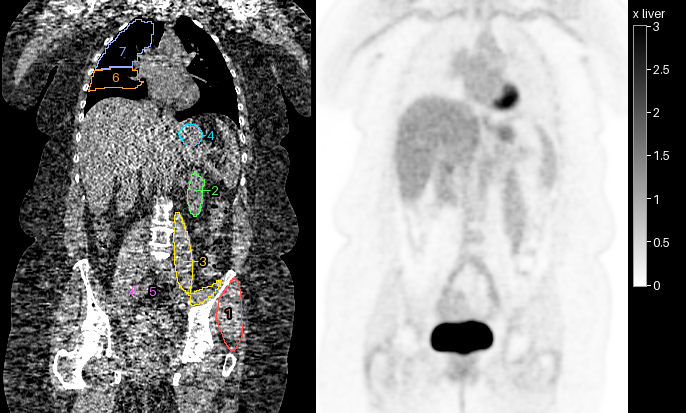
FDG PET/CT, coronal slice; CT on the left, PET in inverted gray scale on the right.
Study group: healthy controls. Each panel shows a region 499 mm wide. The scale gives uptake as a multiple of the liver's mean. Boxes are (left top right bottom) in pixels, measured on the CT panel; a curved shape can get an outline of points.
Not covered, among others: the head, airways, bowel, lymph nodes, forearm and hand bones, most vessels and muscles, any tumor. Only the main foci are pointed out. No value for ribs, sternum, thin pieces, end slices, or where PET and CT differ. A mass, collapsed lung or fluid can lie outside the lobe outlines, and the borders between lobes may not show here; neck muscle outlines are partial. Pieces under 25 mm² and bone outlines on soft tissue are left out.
The plane lies in the middle of the trunk.
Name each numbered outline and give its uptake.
1: left gluteus medius, mean uptake 0.3 times the liver's
2: left kidney, mean uptake 0.9 times the liver's
3: left iliopsoas, mean uptake 0.2 times the liver's
4: stomach, mean uptake 1.2 times the liver's
5: right iliac artery
6: right middle lobe, mean uptake 0.2 times the liver's
7: right upper lobe, mean uptake 0.2 times the liver's
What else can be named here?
Left adrenal gland: (179 161 182 170)
Urinary bladder: (122 343 128 346)
Right kidney: (118 185 137 216)
Liver: (79 100 163 216); mean uptake on this slice 1.0 times the whole liver's mean
Left lower lobe: (177 100 238 126); mean uptake 0.3 times the liver's
Right lower lobe: outline 144,82 145,94 142,99 129,100 121,97 107,97 106,99 98,100 84,113 88,92 105,88 135,89; mean uptake 0.3 times the liver's
Left upper lobe: (175 19 235 103); mean uptake 0.3 times the liver's
Pancreas: (182 148 209 163); mean uptake 0.6 times the liver's
Spleen: (216 120 239 189); mean uptake 0.7 times the liver's
Myocardium: (179 85 199 104); mean uptake 2.6 times the liver's
Left atrium: (148 66 182 97); mean uptake 0.8 times the liver's
Aorta: (161 144 174 194) and (161 40 179 53); mean uptake 0.8 times the liver's
Left iliac vein: outline 165,261 170,262 174,269 176,282 182,290 182,298 184,299 182,305 177,304 171,281 161,270 161,265; mean uptake 0.8 times the liver's
Right iliac vein: (135 253 150 283) and (120 294 131 312); mean uptake 0.7 times the liver's
Inferior vena cava: (140 151 156 197) and (141 101 156 122); mean uptake 0.8 times the liver's
Pulmonary artery: (143 56 167 65) and (173 50 185 61); mean uptake 0.8 times the liver's
Left gluteus maximus: (226 401 229 409)
Right gluteus medius: (51 271 81 349); mean uptake 0.3 times the liver's
Left gluteus minimus: outline 212,312 213,321 215,322 215,329 217,330 218,336 220,338 220,345 214,339 214,334 211,326
Right gluteus minimus: outline 82,290 85,291 87,297 86,315 75,336 63,348 63,344 71,336 80,311 80,291; mean uptake 0.3 times the liver's
Right iliopsoas: outline 139,220 142,220 145,227 145,238 142,252 140,253 140,261 135,271 134,285 131,287 128,296 111,314 107,315 94,296 89,276 90,271 93,272 95,279 103,289 111,293 122,243 127,238 131,228; mean uptake 0.2 times the liver's
Left ilium and acetabulum: outline 228,269 234,271 234,276 229,280 228,285 215,297 207,315 207,327 210,332 212,346 203,350 198,361 183,364 182,354 189,327 188,313 192,306 201,305 218,292; mean uptake 0.4 times the liver's
Left inferior pubic (ischiopubic) ramus and ischium: (171 372 180 386)
Right ilium and acetabulum: outline 80,259 86,259 87,261 90,288 96,302 107,316 111,346 109,356 106,355 106,347 102,345 98,337 93,334 82,333 82,325 87,315 88,300 80,269 74,267 74,264; mean uptake 0.4 times the liver's
Right inferior pubic (ischiopubic) ramus: (114 371 120 383)
Left femur: (222 353 235 375) and (194 341 212 358); mean uptake 0.1 times the liver's
Right femur: (52 331 102 389); mean uptake 0.3 times the liver's
Left humerus: (238 0 260 17); mean uptake 0.4 times the liver's
Right humerus: (67 0 89 12); mean uptake 0.5 times the liver's
Left scapula: (218 0 246 20); mean uptake 0.4 times the liver's
Right scapula: (87 0 107 12)
Vertebrae (parts of four levels): (151 0 168 8) and (152 205 171 223) and (150 227 171 245) and (152 252 168 260); mean uptake 0.5 times the liver's
Right ribs: (119 23 126 30) and (104 37 111 44) and (94 54 99 59) and (88 69 93 74) and (83 83 87 90) and (80 101 84 107) and (79 113 82 121) and (76 133 79 141) and (74 154 76 162) and (75 174 78 181)
Left ribs: (193 21 201 27) and (211 35 217 40) and (222 54 227 61) and (230 69 234 77) and (235 86 239 93) and (237 103 242 109) and (239 116 243 125) and (240 133 243 141) and (242 152 246 162) and (241 177 243 184) and (233 198 236 204)
On PET there is increased uptake at (115 321 176 353), in or next to the urinary bladder (peak above 3 times the liver's mean, the top of the scale). The bladder's area of uptake on PET is larger than its outline on the CT.